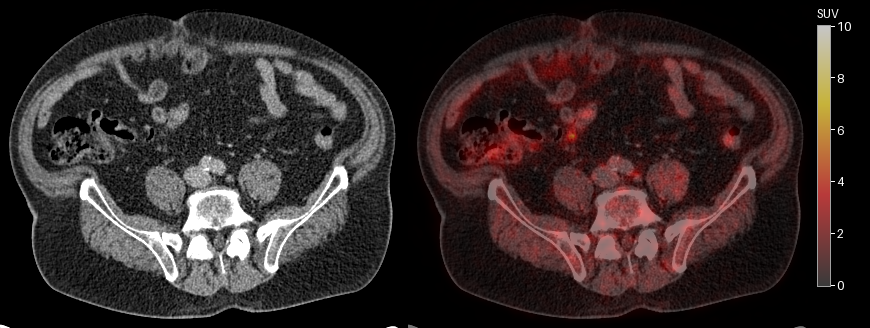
FDG PET/CT, axial view; left: CT; right: fused PET/CT.
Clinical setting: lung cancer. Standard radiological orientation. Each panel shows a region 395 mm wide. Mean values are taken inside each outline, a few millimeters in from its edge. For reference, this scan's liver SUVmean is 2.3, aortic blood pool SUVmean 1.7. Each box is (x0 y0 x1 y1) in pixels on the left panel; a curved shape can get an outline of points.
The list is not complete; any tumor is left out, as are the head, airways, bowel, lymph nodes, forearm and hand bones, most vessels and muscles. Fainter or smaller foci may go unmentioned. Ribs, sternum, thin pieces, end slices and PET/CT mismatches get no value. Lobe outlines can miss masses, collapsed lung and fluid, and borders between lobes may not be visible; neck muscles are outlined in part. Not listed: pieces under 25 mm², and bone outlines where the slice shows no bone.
Pelvic level.
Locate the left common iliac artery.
At (212 160 225 175).
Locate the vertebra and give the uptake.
At (183 190 251 232) and (227 239 242 258) and (192 243 210 258); mean SUV 1.9.
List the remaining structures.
Right iliac bone: outline 87,177 93,177 108,206 127,225 135,230 159,234 176,265 177,276 173,281 166,278 157,257 142,241 81,198 81,183; mean SUV 1.7
Left gluteus medius: (283 193 347 259); mean SUV 1.1
Left psoas muscle: (240 162 279 199); mean SUV 1.9
Right gluteus medius: (78 205 157 270); mean SUV 1.3
Left iliacus muscle: outline 324,176 327,176 327,179 322,189 305,209 291,216 278,216 275,213 280,208 302,203
Right iliacus muscle: (121 214 157 229); mean SUV 1.2
Left paraspinal muscles: (231 257 263 289); mean SUV 1.3
Right paraspinal muscles: (181 260 217 293); mean SUV 1.1
Sacrum: (163 233 182 252) and (257 220 273 242); mean SUV 1.3
Left iliac bone: outline 337,165 342,165 347,173 347,187 338,190 310,218 291,231 280,248 277,269 273,273 267,272 264,256 274,230 274,220 296,219 308,211; mean SUV 1.7
Right common iliac vein: (187 171 200 186)
Right common iliac artery: (198 157 211 172)
Right psoas muscle: (147 168 182 209); mean SUV 1.3
Left common iliac vein: (203 176 211 184)